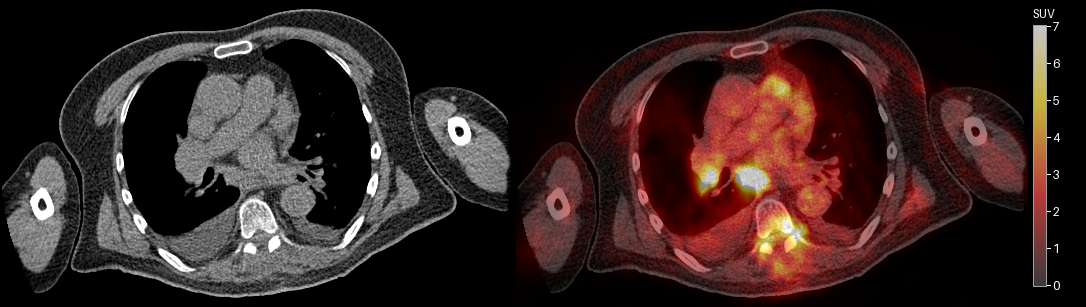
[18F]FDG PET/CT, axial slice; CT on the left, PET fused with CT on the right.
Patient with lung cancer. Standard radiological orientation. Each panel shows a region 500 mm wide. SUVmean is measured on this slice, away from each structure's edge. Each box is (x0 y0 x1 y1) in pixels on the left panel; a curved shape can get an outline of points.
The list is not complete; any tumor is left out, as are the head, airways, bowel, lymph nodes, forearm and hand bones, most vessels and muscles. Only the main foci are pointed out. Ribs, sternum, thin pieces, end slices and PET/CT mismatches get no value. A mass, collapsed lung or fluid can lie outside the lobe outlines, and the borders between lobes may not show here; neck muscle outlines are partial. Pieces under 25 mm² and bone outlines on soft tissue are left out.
The slice passes through the chest.
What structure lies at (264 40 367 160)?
Left upper lobe, SUVmean 0.7.
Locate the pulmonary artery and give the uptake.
Outline 257,75 265,76 273,84 273,100 267,116 244,131 227,151 201,163 198,157 204,146 221,124 240,109 244,87 251,76; SUVmean 2.8 away from the focus.
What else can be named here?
Left lower lobe: (308 135 370 226); SUVmean 0.8
Right ribs: (121 86 137 123) and (117 153 123 171) and (123 190 131 203) and (134 215 146 232) and (160 249 194 271)
Right upper lobe: (123 63 205 174); SUVmean 0.6
Left deep back muscles: (268 249 313 271); SUVmean 1.9
Left humerus: (448 117 471 145); SUVmean 1.0
Right deep back muscles: (217 254 263 276); SUVmean 1.1 away from the focus
Left ribs: (328 52 350 75) and (363 104 370 122) and (371 143 379 159) and (368 175 376 196) and (334 218 362 248) and (282 233 301 248)
Left atrium: (241 138 268 162); SUVmean 3.0
Vertebra: (240 198 276 237) and (269 240 279 251) and (244 246 254 253); SUVmean 1.9 away from the focus
Right humerus: (31 188 53 220); SUVmean 1.1
Right lower lobe: (127 164 239 235); SUVmean 1.0
Aorta: (197 75 240 117) and (280 184 316 216); SUVmean 2.5
Sternum: (214 40 253 57)
There is a focus of increased uptake in the chest, right of the midline, next to the right lower lobe (peak above SUV 7, the top of the scale), at (217 165 254 198). There is a focus of increased uptake in the chest, right of the midline, next to the right lower lobe and the pulmonary artery (peak above SUV 7, the top of the scale), at (179 157 203 195). Focal uptake at the edge of the spine, at (240 214 293 259): peak above SUV 7, the top of the scale. A focus of increased uptake lies in the pulmonary artery, at (250 77 273 96); peak SUV 6.3 in this picture. Focal uptake at the edge of the right deep back muscles, at (258 260 272 272): peak SUV 4.4 in this picture. Focal uptake in the chest, left of the midline, next to the left upper lobe, at (279 99 295 123): peak SUV 4.2 in this picture. At the edge of a vertebra, degenerative change or muscle can take up FDG; infection, inflammation or a tumor can look the same.